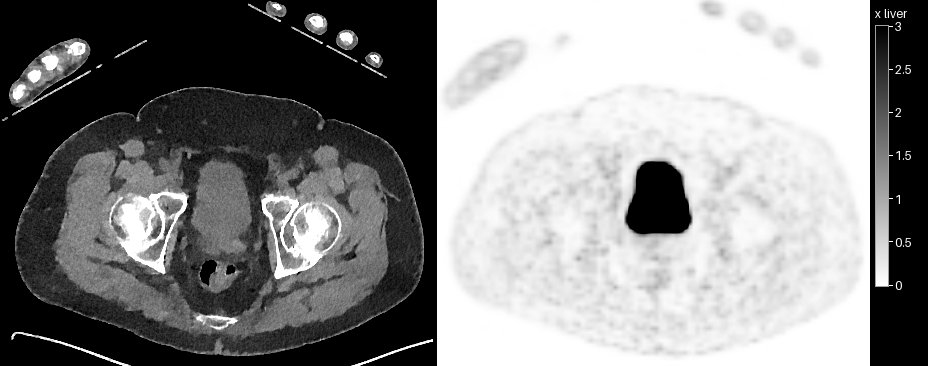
[18F]FDG PET/CT, axial view; left: CT; right: PET, darker meaning more uptake.
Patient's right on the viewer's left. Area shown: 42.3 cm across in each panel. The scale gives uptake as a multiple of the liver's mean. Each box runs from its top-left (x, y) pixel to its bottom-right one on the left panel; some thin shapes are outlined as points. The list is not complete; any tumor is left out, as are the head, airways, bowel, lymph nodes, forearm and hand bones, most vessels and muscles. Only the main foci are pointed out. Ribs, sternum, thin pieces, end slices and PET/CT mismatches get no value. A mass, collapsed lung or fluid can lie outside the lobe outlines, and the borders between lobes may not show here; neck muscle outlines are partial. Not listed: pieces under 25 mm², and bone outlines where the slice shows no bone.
Pelvis.
Outlined structures:
Urinary bladder: (192, 161) to (250, 237); peak above 3 times the liver's mean, the top of the scale
Left external iliac or femoral artery: (289, 168) to (299, 178)
Right external iliac or femoral artery: (158, 161) to (168, 170)
Left external iliac or femoral vein: (277, 173) to (288, 187)
Right external iliac or femoral vein: (166, 167) to (177, 181)
Left gluteus maximus: outline (377, 251) (383, 258) (382, 274) (366, 294) (350, 306) (317, 320) (290, 324) (274, 331) (244, 331) (241, 327) (270, 302) (356, 272); mean uptake 0.3 times the liver's
Right gluteus maximus: outline (64, 236) (89, 261) (126, 273) (168, 296) (186, 313) (191, 321) (189, 327) (183, 329) (164, 323) (75, 283) (60, 263); mean uptake 0.3 times the liver's
Left gluteus medius: (343, 233) to (373, 271); mean uptake 0.4 times the liver's
Right gluteus medius: (64, 181) to (97, 255); mean uptake 0.3 times the liver's
Left gluteus minimus: outline (354, 222) (357, 225) (357, 234) (353, 244) (339, 260) (332, 263) (332, 255) (346, 241)
Right gluteus minimus: outline (93, 210) (96, 210) (100, 226) (114, 242) (116, 249) (107, 246) (90, 224) (90, 216)
Left iliopsoas: (298, 171) to (328, 197); mean uptake 0.3 times the liver's
Right iliopsoas: (127, 161) to (159, 187); mean uptake 0.3 times the liver's
Left hip bone around the acetabulum: (261, 197) to (321, 279); mean uptake 0.4 times the liver's
Right hip bone around the acetabulum: (122, 192) to (186, 274); mean uptake 0.4 times the liver's
Sacrum: (198, 316) to (234, 328)
Left femur: (291, 201) to (343, 254); mean uptake 0.1 times the liver's
Right femur: (109, 194) to (155, 243); mean uptake 0.2 times the liver's